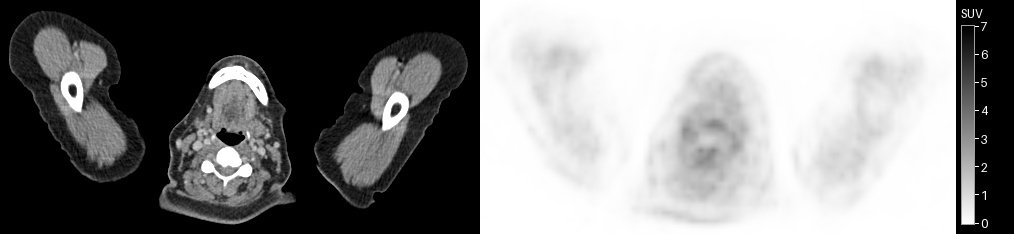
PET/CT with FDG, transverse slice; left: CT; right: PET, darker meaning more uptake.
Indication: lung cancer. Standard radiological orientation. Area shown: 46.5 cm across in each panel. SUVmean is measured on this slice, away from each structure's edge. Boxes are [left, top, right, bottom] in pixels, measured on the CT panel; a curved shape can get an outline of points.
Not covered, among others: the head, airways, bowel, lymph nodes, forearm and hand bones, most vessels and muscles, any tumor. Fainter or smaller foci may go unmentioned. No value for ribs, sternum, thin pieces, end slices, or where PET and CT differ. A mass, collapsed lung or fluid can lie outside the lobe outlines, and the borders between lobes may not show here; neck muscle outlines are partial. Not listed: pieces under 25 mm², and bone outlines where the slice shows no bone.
Level of the middle cervical spine.
Outlined structures:
- Left humerus: [382, 92, 408, 130]; mean SUV 0.6
- Right humerus: [61, 71, 82, 111]; mean SUV 0.7
- Cervical vertebrae (parts of two levels): [218, 147, 239, 165] and [201, 161, 251, 183] and [240, 172, 249, 176]